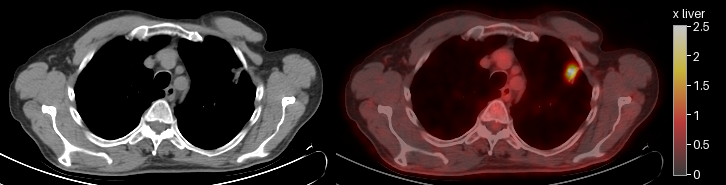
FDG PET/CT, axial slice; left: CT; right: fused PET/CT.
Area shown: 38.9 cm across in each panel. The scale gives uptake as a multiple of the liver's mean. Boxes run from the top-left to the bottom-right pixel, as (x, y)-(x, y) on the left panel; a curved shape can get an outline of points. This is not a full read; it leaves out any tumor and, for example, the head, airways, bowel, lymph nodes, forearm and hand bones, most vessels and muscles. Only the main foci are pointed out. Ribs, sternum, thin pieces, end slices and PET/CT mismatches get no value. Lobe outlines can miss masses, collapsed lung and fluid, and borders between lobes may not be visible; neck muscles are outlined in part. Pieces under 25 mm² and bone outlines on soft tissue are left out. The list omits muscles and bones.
The slice passes through the chest.
Left lower lobe, (176, 114)-(242, 149), mean uptake 0.2 times the liver's. The left upper lobe is at (175, 37)-(254, 126), mean uptake 0.2 times the liver's. Right upper lobe, (75, 37)-(166, 138), mean uptake 0.2 times the liver's.
A focus of increased uptake lies in the left lung field, in or next to the left upper lobe, at (229, 65)-(240, 79); peak above 2.5 times the liver's mean, the top of the scale.